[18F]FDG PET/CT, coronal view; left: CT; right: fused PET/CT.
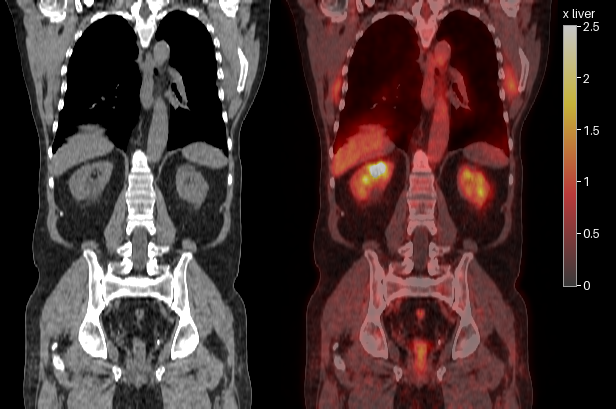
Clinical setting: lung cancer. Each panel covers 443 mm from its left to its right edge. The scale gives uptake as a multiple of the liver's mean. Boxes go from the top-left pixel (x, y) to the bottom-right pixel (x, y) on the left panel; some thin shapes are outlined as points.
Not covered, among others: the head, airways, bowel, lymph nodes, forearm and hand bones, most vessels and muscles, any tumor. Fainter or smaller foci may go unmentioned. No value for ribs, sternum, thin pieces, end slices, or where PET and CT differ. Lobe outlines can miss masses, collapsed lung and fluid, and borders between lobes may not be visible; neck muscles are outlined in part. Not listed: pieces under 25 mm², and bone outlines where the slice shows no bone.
The plane lies in the back part of the trunk.
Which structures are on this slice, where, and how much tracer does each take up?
Structures:
Left kidney: (175, 165) to (208, 205); about 1.2 x liver
Right kidney: (69, 159) to (113, 199); about 1.4 x liver
Liver: (52, 125) to (113, 177); here 1.0 times the whole liver's mean
Lower lobe of the left lung: (168, 84) to (227, 155); about 0.3 x liver
Lower lobe of the right lung: (52, 66) to (140, 152); about 0.3 x liver
Upper lobe of the left lung: (155, 12) to (217, 96); about 0.2 x liver
Upper lobe of the right lung: (68, 16) to (137, 80); about 0.2 x liver
Spleen: (182, 144) to (227, 168); about 0.5 x liver
Aorta: (146, 97) to (168, 161) and (154, 41) to (170, 65); about 0.7 x liver
Pulmonary artery: outline (169, 69) (172, 69) (173, 72) (177, 72) (178, 75) (181, 75) (183, 93) (180, 90) (180, 87) (178, 86) (177, 78) (174, 77) (173, 74) (170, 74)
Right paraspinal muscles: (127, 0) to (130, 2)
Left gluteus maximus: (224, 318) to (232, 352)
Right gluteus maximus: (43, 312) to (49, 330) and (43, 340) to (46, 349)
Left gluteus medius: (188, 262) to (227, 336); about 0.3 x liver
Right gluteus medius: (45, 256) to (86, 336); about 0.4 x liver
Left gluteus minimus: (196, 322) to (204, 330)
Right gluteus minimus: outline (83, 303) (85, 303) (84, 314) (81, 318) (79, 327) (77, 328) (77, 333) (71, 339) (70, 331) (73, 330) (75, 322) (78, 321)
Left psoas muscle: (156, 190) to (173, 246); about 0.3 x liver
Right psoas muscle: (106, 190) to (124, 249); about 0.3 x liver
Left iliac bone, acetabulum and ischium: (171, 253) to (198, 358); about 0.3 x liver
Left ischiopubic ramus: (155, 365) to (163, 380)
Right pelvic bone: (78, 250) to (106, 358); about 0.4 x liver
Right ischiopubic ramus: (113, 365) to (120, 380)
Sacrum: (102, 272) to (173, 305); about 0.4 x liver
Right clavicle: (84, 0) to (92, 5)
Right femur: (53, 356) to (63, 371) and (53, 343) to (55, 352)
Left humerus: (224, 0) to (239, 2)
Right humerus: (40, 0) to (66, 18); about 0.2 x liver
Left scapula: (238, 50) to (247, 90) and (219, 0) to (237, 18) and (204, 0) to (207, 2); about 0.3 x liver
Right scapula: (51, 12) to (64, 21) and (75, 0) to (81, 11)
Vertebrae (parts of 11 levels): (138, 0) to (141, 2) and (146, 0) to (151, 2) and (149, 0) to (168, 11) and (130, 3) to (140, 11) and (132, 12) to (155, 30) and (138, 31) to (152, 43) and (133, 153) to (144, 158) and (129, 159) to (151, 177) and (126, 178) to (154, 196) and (126, 197) to (154, 218) and (126, 222) to (155, 233) and (117, 240) to (131, 255) and (148, 244) to (168, 261) and (108, 256) to (132, 274) and (147, 259) to (168, 274); about 0.5 x liver
Right ribs: (91, 12) to (104, 21) and (117, 12) to (131, 18) and (75, 31) to (80, 40) and (66, 50) to (71, 55) and (61, 66) to (66, 74) and (62, 81) to (66, 93) and (58, 100) to (62, 108) and (53, 122) to (56, 133) and (48, 147) to (51, 158) and (49, 178) to (52, 186)
Left ribs: (188, 9) to (198, 18) and (158, 12) to (165, 18) and (207, 25) to (212, 30) and (214, 37) to (218, 46) and (216, 53) to (220, 61) and (218, 69) to (223, 77) and (218, 91) to (223, 99) and (223, 112) to (226, 121) and (228, 140) to (231, 149) and (228, 175) to (231, 183)
Increased uptake in or close to the right kidney lies at (89, 162) to (104, 177); peak above the display maximum of 2.5 x liver.